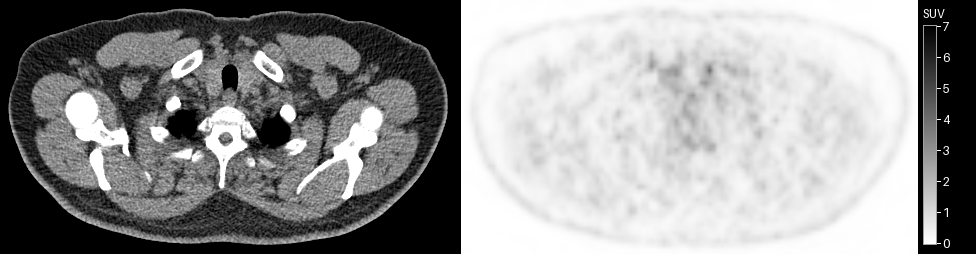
FDG PET/CT, transverse slice; CT on the left, PET in inverted gray scale on the right.
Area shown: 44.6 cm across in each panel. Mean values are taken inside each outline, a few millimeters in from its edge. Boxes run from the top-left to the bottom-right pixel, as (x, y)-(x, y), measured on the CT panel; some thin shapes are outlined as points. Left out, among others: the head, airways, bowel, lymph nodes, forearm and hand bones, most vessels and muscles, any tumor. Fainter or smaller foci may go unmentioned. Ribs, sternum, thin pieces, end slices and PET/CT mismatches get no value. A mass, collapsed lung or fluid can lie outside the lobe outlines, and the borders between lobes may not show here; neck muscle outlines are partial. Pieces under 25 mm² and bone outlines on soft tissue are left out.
The slice passes through the thoracic inlet.
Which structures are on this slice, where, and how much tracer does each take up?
Structures:
Left upper lobe: (260, 117)-(288, 144)
Right upper lobe: (170, 111)-(194, 133)
Left thyroid lobe: (231, 57)-(251, 95); SUVmean 2.3
Right thyroid lobe: (206, 59)-(227, 96); SUVmean 2.2
Left deep back muscles: (229, 154)-(260, 189); SUVmean 0.7
Right deep back muscles: (187, 150)-(219, 186); SUVmean 0.9
Left clavicle: (252, 52)-(283, 81); SUVmean 1.7
Right clavicle: (171, 50)-(202, 78); SUVmean 1.5
Left humerus: (357, 105)-(383, 133)
Right humerus: (65, 91)-(99, 129); SUVmean 0.5
Left scapula: outline (354, 123) (374, 132) (376, 140) (358, 152) (362, 167) (351, 194) (343, 198) (349, 178) (345, 162) (339, 161) (320, 169) (307, 180) (333, 158) (332, 145) (343, 141); SUVmean 0.7
Right scapula: outline (99, 119) (109, 130) (123, 127) (127, 135) (126, 154) (120, 143) (113, 144) (103, 154) (108, 189) (100, 186) (90, 163) (94, 143) (80, 139) (75, 132); SUVmean 0.7
Vertebrae (parts of three levels): (212, 107)-(245, 123) and outline (215, 125) (239, 127) (240, 138) (246, 144) (228, 157) (223, 186) (220, 186) (220, 159) (204, 139) and (193, 151)-(200, 160); SUVmean 1.5
Right ribs: (167, 97)-(180, 110) and (199, 119)-(210, 129) and (152, 128)-(168, 141) and (176, 150)-(191, 157)
Left ribs: (281, 105)-(294, 121) and (244, 123)-(255, 136) and (286, 139)-(305, 153)